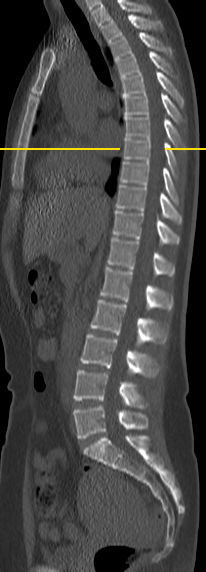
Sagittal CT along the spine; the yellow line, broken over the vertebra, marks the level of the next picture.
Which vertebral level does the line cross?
Level: T8.
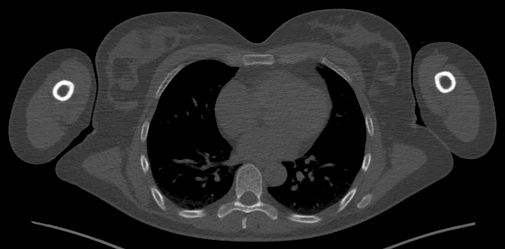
Axial CT, bone window.
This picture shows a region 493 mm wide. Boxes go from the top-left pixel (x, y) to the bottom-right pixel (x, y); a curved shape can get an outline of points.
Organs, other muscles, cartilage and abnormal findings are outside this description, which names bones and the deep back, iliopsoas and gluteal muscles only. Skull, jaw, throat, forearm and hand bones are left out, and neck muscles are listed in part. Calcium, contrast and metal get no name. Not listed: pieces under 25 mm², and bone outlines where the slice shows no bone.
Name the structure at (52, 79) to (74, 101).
Right humerus.
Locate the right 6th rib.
At (141, 154) to (148, 170).
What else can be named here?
Left scapula: (358, 194) to (371, 207)
Left 5th rib: (366, 113) to (372, 135)
Part of T7: (242, 219) to (246, 227)
Left 6th rib: (363, 153) to (371, 170)
Left deep back muscles: (249, 213) to (286, 230)
Right deep back muscles: (206, 213) to (241, 229)
Right 5th rib: (141, 120) to (148, 139)
Right 4th rib: (156, 67) to (180, 95)
Sternum: (243, 54) to (274, 64)
Right 8th rib: (178, 210) to (205, 217)
Left 8th rib: (288, 214) to (320, 221)
Left 7th rib: (339, 187) to (357, 210)
T8 vertebra: (235, 163) to (261, 198) and (218, 202) to (277, 218)
Right 7th rib: (150, 187) to (164, 209)
Left humerus: (434, 71) to (456, 93)
Left 4th rib: (322, 57) to (349, 79)